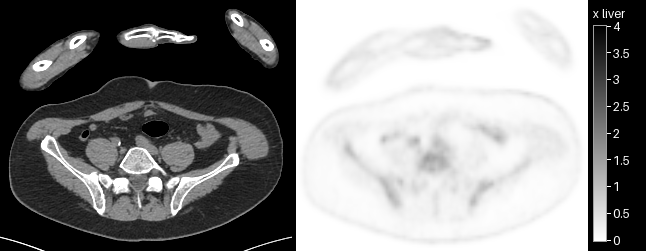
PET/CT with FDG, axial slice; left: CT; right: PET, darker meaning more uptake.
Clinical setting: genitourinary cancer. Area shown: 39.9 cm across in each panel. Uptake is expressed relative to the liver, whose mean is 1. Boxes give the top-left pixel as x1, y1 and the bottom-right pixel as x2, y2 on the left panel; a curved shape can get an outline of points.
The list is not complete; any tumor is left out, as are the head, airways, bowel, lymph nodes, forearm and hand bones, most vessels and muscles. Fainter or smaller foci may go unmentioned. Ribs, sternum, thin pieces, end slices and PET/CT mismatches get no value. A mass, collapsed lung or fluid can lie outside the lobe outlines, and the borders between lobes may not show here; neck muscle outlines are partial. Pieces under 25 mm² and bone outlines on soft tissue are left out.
The slice passes through the pelvis.
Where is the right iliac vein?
At x1=119 y1=147 x2=124 y2=153.
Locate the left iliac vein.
At x1=136 y1=136 x2=158 y2=156.
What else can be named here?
Left iliac artery: x1=139 y1=136 x2=150 y2=142
Left iliac bone: outline 232,152 236,152 238,164 195,184 184,195 180,209 172,215 171,200 181,179 199,177 213,171; about 0.7 x liver
Left iliacus muscle: x1=185 y1=170 x2=200 y2=176
Vertebra: x1=120 y1=147 x2=164 y2=173 and x1=147 y1=183 x2=159 y2=191 and x1=117 y1=184 x2=127 y2=192; about 1.1 x liver
Right iliacus muscle: outline 60,148 66,150 70,156 89,163 93,169 84,171 75,167 65,159; about 0.2 x liver
Right psoas muscle: x1=87 y1=139 x2=116 y2=166; about 0.3 x liver
Left paraspinal muscles: x1=143 y1=195 x2=168 y2=219; about 0.2 x liver
Right paraspinal muscles: x1=108 y1=194 x2=136 y2=218; about 0.2 x liver
Left psoas muscle: x1=161 y1=143 x2=192 y2=168; about 0.2 x liver
Right iliac artery: x1=112 y1=137 x2=119 y2=145
Left gluteus medius: outline 229,168 231,169 230,175 217,188 202,198 192,202 185,201 187,194 197,185; about 0.2 x liver
Sacrum: x1=98 y1=173 x2=126 y2=188 and x1=166 y1=177 x2=179 y2=188 and x1=154 y1=178 x2=161 y2=184
Right iliac bone: outline 47,135 54,137 60,154 75,169 85,174 95,172 105,200 102,215 93,206 92,195 84,182 41,147 41,142; about 0.8 x liver
Right gluteus medius: outline 45,152 85,186 90,194 90,200 85,200 51,175 44,159; about 0.2 x liver